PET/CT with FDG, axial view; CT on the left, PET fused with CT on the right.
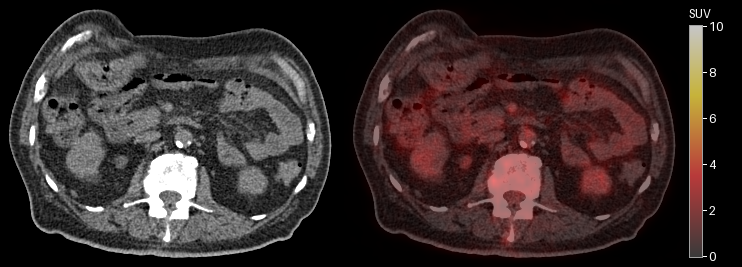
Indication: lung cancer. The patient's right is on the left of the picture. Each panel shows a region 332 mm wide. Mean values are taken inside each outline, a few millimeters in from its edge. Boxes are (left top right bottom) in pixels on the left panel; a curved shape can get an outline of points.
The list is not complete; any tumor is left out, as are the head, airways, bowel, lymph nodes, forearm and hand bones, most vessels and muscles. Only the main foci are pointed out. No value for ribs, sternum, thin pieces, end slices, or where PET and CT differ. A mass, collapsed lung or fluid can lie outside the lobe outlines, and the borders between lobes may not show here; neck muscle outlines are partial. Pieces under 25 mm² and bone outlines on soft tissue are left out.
Abdominal level.
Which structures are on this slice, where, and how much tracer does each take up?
| Structure | Location | Uptake |
|---|---|---|
| left kidney | (238 167 266 194) | mean SUV 2.3 |
| right kidney | (67 132 104 179) | mean SUV 2.0 |
| pancreas | (130 110 158 129) | mean SUV 1.6 |
| aorta | (175 129 192 146) | mean SUV 2.1 |
| IVC | (136 130 160 142) | - |
| left paraspinal muscles | (175 212 244 242) | mean SUV 0.8 |
| right paraspinal muscles | (88 207 161 237) | mean SUV 0.7 |
| left psoas muscle | (198 169 210 200) | - |
| right psoas muscle | (130 167 141 195) | - |
| vertebrae (parts of two levels) | outline 162,155 194,159 194,194 187,200 210,211 190,205 186,219 182,217 181,209 176,206 182,199 177,189 162,189 158,193 163,205 155,209 154,216 148,214 150,204 147,202 124,206 150,195 147,187 151,163 and (156 207 164 217) and (173 210 181 217) | mean SUV 2.1 |
| right ribs | (34 75 44 100) and (30 126 33 143) and (45 175 57 189) and (87 206 101 209) | - |
| left ribs | (308 120 314 139) and (296 176 306 191) and (253 215 264 219) | - |